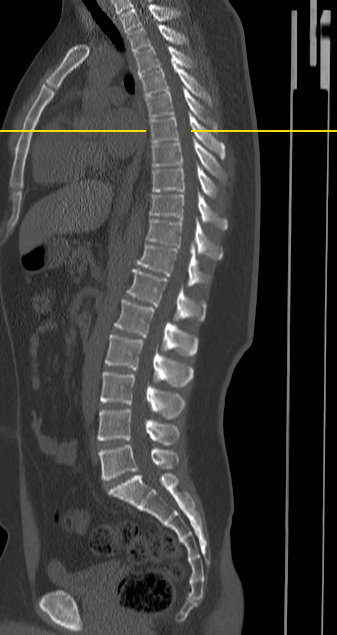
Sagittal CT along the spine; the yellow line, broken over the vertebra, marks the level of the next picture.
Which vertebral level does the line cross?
Level: T6.
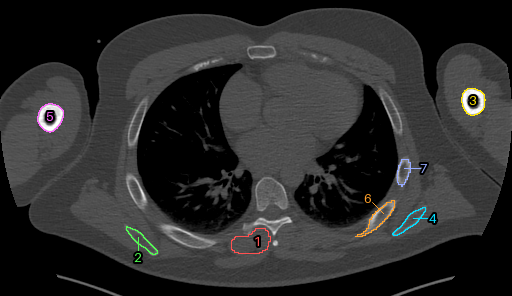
Transverse CT slice, bone window.
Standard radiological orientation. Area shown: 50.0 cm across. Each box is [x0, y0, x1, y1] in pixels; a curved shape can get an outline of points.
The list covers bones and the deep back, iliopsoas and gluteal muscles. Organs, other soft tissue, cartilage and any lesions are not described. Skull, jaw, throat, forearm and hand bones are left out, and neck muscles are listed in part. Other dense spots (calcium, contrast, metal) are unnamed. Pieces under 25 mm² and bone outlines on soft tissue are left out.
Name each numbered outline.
1: right deep back muscles
2: right scapula
3: left humerus
4: left scapula
5: right humerus
6: left 6th rib
7: left 5th rib
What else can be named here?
Part of T5: [272, 240, 277, 246]
T6 vertebra: [255, 177, 287, 210] and [243, 217, 291, 233]
Left 4th rib: [380, 90, 402, 133]
Right 4th rib: [127, 99, 146, 147]
Right 5th rib: [126, 174, 146, 209]
Right 6th rib: [161, 225, 220, 247]
Sternum: [247, 45, 275, 58]
Left deep back muscles: [280, 227, 316, 250]